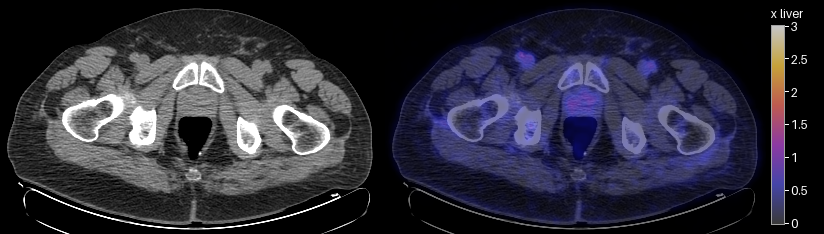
[18F]FDG PET/CT, axial view; left: CT; right: fused PET/CT.
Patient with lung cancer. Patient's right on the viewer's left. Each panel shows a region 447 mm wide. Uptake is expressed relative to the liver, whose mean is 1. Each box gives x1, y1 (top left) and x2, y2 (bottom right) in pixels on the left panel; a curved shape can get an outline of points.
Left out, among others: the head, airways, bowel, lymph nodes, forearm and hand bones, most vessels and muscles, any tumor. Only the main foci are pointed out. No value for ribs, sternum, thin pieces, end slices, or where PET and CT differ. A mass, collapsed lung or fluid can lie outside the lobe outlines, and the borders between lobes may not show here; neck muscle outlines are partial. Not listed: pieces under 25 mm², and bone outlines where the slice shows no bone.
Pelvis.
Outlined structures:
Left femoral artery: x1=264 y1=63 x2=270 y2=69
Right femoral artery: x1=130 y1=53 x2=137 y2=61
Left femoral vein: x1=253 y1=62 x2=261 y2=71
Right femoral vein: x1=138 y1=55 x2=147 y2=65
Left gluteus maximus: x1=211 y1=153 x2=337 y2=194; mean uptake 0.3 times the liver's
Right gluteus maximus: x1=52 y1=135 x2=173 y2=191; mean uptake 0.3 times the liver's
Left iliopsoas: x1=276 y1=79 x2=298 y2=102; mean uptake 0.2 times the liver's
Right iliopsoas: x1=99 y1=67 x2=123 y2=88; mean uptake 0.3 times the liver's
Left ischium: x1=237 y1=118 x2=260 y2=153; mean uptake 0.3 times the liver's
Left pubic bone: x1=200 y1=61 x2=223 y2=92; mean uptake 0.4 times the liver's
Right ischium: x1=129 y1=110 x2=155 y2=145; mean uptake 0.4 times the liver's
Right pubic bone: x1=173 y1=63 x2=197 y2=89; mean uptake 0.5 times the liver's
Coccyx or lowest sacrum: x1=188 y1=170 x2=198 y2=179
Left femur: x1=273 y1=104 x2=329 y2=154; mean uptake 0.2 times the liver's
Right femur: x1=62 y1=94 x2=125 y2=141; mean uptake 0.3 times the liver's